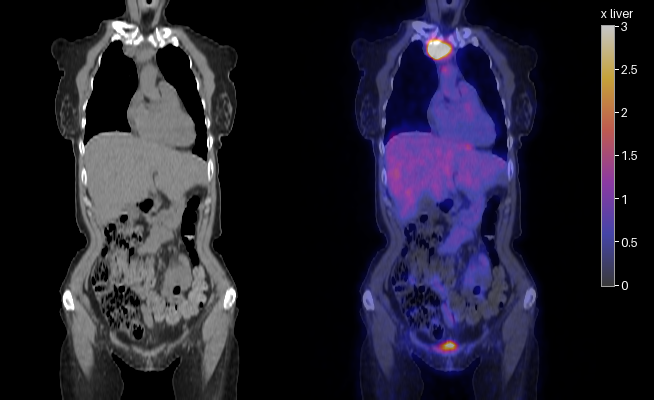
PET/CT with FDG, coronal view; CT on the left, PET fused with CT on the right.
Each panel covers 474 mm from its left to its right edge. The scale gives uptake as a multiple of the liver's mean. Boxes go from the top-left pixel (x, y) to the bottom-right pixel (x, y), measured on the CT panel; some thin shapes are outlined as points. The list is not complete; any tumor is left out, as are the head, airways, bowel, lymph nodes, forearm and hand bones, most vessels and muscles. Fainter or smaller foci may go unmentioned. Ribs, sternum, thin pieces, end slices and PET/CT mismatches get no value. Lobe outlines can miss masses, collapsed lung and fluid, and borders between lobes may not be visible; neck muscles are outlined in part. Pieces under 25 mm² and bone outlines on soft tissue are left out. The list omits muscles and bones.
The plane lies in the front part of the trunk.
Gallbladder, (122, 203) to (137, 218), mean uptake 0.3 times the liver's. Liver, (85, 131) to (201, 224), here 0.9 times the whole liver's mean. Left lower lobe: (193, 141) to (206, 158). Right lower lobe: (84, 125) to (114, 143). Right middle lobe (86, 94) to (131, 130): mean uptake 0.3 times the liver's. The left upper lobe is at outline (168, 44) (171, 44) (172, 47) (179, 47) (181, 52) (187, 56) (202, 106) (206, 134) (205, 143) (196, 143) (196, 122) (193, 116) (190, 115) (188, 106) (185, 105) (185, 100) (178, 93) (177, 87) (165, 77) (160, 68) (158, 53), mean uptake 0.2 times the liver's. Right upper lobe (92, 41) to (137, 93): mean uptake 0.2 times the liver's. Pancreas at (155, 197) to (157, 202). The stomach is at (156, 197) to (185, 227), mean uptake 0.7 times the liver's. Myocardium at (163, 109) to (195, 146). The right atrium is at (125, 91) to (146, 130), mean uptake 0.6 times the liver's. Left ventricle, (171, 116) to (192, 143), mean uptake 0.7 times the liver's. Right ventricle, (139, 94) to (179, 146), mean uptake 0.7 times the liver's. Aorta (139, 62) to (158, 99): mean uptake 0.8 times the liver's. Pulmonary artery, (158, 81) to (175, 93), mean uptake 0.8 times the liver's.
There is a focus of increased uptake in the chest, near the midline, next to the sternum and the right clavicle (peak over 3 x liver, where the scale ends), at (126, 41) to (151, 58).
There is increased uptake at (143, 341) to (155, 349) (peak over 3 x liver, where the scale ends).